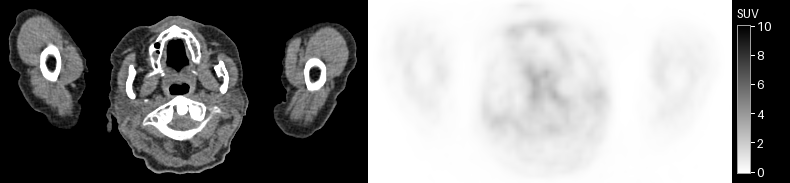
PET/CT with FDG, axial slice; left: CT; right: PET, darker meaning more uptake.
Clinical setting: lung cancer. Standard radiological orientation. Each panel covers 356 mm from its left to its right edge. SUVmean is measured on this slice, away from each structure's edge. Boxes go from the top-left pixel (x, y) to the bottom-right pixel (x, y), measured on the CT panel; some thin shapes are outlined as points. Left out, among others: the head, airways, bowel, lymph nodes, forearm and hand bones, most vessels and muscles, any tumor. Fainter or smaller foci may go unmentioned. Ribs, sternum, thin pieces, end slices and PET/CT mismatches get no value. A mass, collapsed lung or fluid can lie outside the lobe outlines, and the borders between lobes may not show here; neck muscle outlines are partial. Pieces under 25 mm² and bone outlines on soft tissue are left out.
Level of the upper cervical spine.
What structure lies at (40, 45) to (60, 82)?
Right humerus, SUVmean 0.4.
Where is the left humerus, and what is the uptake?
At (304, 58) to (325, 91); SUVmean 0.4.
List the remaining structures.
Cervical vertebrae (parts of two levels): (144, 97) to (208, 139) and (176, 103) to (186, 114) and (210, 107) to (220, 113); SUVmean 1.6
There is a focus of increased uptake at the level of the upper neck, right of the midline, next to the spine (peak SUV 3.3 in this picture), at (160, 69) to (179, 100). Focal uptake at the level of the upper neck, near the midline, next to the spine, at (181, 88) to (190, 99): peak SUV 3.0 in this picture. At the edge of a vertebra, degenerative change or muscle can take up FDG; infection, inflammation or a tumor can look the same.